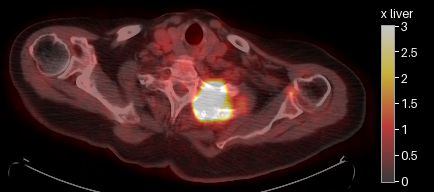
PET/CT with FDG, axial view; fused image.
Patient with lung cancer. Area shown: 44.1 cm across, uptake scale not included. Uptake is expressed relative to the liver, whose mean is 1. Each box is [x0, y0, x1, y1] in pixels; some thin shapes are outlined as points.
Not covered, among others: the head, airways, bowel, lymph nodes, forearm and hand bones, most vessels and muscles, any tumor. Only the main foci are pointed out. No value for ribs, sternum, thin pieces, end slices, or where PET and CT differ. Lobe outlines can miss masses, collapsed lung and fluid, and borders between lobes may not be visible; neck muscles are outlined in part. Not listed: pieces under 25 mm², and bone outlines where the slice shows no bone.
Level of the thoracic inlet.
Left thyroid lobe at [199, 29, 216, 59]. The right thyroid lobe is at [170, 25, 185, 51]. The left deep back muscles are at [178, 107, 197, 130], mean uptake 0.6 times the liver's. Right deep back muscles, [149, 94, 169, 123], mean uptake 0.5 times the liver's. Left clavicle at [229, 36, 249, 51]. Right clavicle at [117, 26, 138, 41]. The left humerus is at [289, 74, 330, 111], mean uptake 0.3 times the liver's. Right humerus, [30, 34, 70, 75], mean uptake 0.1 times the liver's. Left scapula outline 287,97 300,113 291,118 283,116 275,119 262,133 245,138 236,137 221,147 219,145 232,136 246,135 263,129: mean uptake 0.5 times the liver's. Right scapula, outline 74,37 83,38 94,55 92,74 100,93 119,106 133,101 134,109 130,117 126,116 121,120 111,116 96,98 76,84 78,72 58,77 72,56 80,57 83,54 81,47 72,41, mean uptake 0.5 times the liver's. Vertebrae (parts of three levels), [163, 59, 196, 78] and outline 153,78 194,80 198,96 186,103 172,122 171,103 167,95 161,90 147,87 and [193, 109, 203, 118], mean uptake 0.8 times the liver's. Right rib at [139, 74, 153, 84]. Left ribs at [201, 81, 214, 89] and [218, 84, 236, 95] and [210, 109, 235, 118].
There is a focus of increased uptake in the lower neck, left of the midline, next to the spine and the left deep back muscles (peak above 3 times the liver's mean, the top of the scale), at [191, 78, 233, 122].